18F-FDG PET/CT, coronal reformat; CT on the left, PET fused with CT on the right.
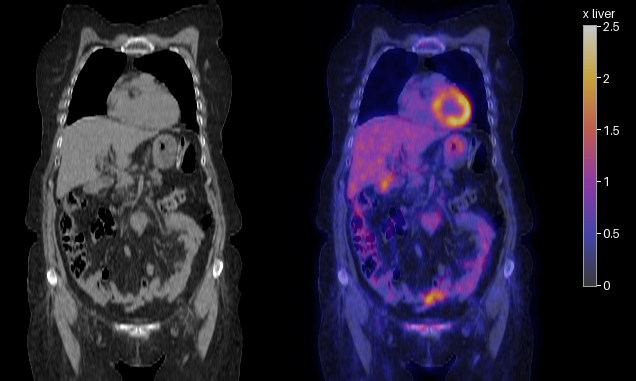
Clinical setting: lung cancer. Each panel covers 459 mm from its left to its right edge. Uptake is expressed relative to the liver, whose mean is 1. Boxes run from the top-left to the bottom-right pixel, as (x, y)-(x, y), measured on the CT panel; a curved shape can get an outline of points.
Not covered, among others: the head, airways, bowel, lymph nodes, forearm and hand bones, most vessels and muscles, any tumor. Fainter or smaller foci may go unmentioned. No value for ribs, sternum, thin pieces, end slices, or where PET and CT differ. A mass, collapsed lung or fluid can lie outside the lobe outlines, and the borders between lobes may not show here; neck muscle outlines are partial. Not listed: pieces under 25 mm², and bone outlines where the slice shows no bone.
The plane lies in the front part of the trunk.
[{"structure": "liver", "location": "(56, 116)-(155, 196)", "uptake": "here 1.0 times the whole liver's mean"}, {"structure": "left lower lobe", "location": "(187, 122)-(198, 130)"}, {"structure": "right middle lobe", "location": "(68, 78)-(112, 121)", "uptake": "mean uptake 0.3 times the liver's"}, {"structure": "left upper lobe", "location": "(135, 53)-(195, 121)", "uptake": "mean uptake 0.2 times the liver's"}, {"structure": "right upper lobe", "location": "(79, 50)-(125, 80)", "uptake": "mean uptake 0.2 times the liver's"}, {"structure": "pancreas", "location": "(116, 175)-(129, 193) and (150, 172)-(161, 183)", "uptake": "mean uptake 0.7 times the liver's"}, {"structure": "stomach", "location": "(152, 134)-(176, 168)", "uptake": "mean uptake 0.9 times the liver's"}, {"structure": "myocardium", "location": "(141, 91)-(179, 127)", "uptake": "mean uptake 1.6 times the liver's"}, {"structure": "right atrium", "location": "(106, 81)-(129, 118)", "uptake": "mean uptake 0.7 times the liver's"}, {"structure": "left ventricle", "location": "(150, 97)-(174, 124)", "uptake": "mean uptake 1.2 times the liver's"}, {"structure": "right ventricle", "location": "(121, 75)-(156, 127)", "uptake": "mean uptake 0.7 times the liver's"}, {"structure": "portal and splenic vein", "location": "(111, 166)-(133, 183) and (102, 147)-(107, 155)"}, {"structure": "left iliopsoas", "location": "(196, 272)-(212, 318)", "uptake": "mean uptake 0.5 times the liver's"}, {"structure": "right iliopsoas", "location": "(59, 287)-(76, 321)"}, {"structure": "left ilium", "location": "(213, 262)-(222, 277)"}, {"structure": "left pubic bone near the pubic tubercle", "location": "(139, 325)-(157, 333)"}, {"structure": "right pubic bone near the pubic tubercle", "location": "(116, 325)-(136, 333)"}, {"structure": "right ilium", "location": "(48, 272)-(56, 283)"}, {"structure": "sternum", "location": "(122, 37)-(152, 52)"}, {"structure": "right ribs", "location": "(72, 75)-(76, 83) and (68, 87)-(71, 96) and (65, 100)-(69, 105) and (61, 116)-(65, 124) and (58, 137)-(60, 146)"}, {"structure": "left ribs", "location": "(171, 47)-(177, 52) and (186, 62)-(190, 65) and (193, 75)-(196, 80) and (195, 87)-(198, 96) and (197, 100)-(200, 108) and (197, 116)-(202, 124) and (201, 137)-(204, 146)"}]